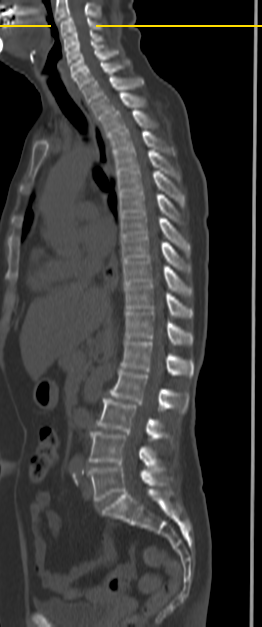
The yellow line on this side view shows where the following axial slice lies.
The slice is at C3.
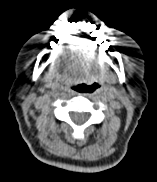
Axial CT, soft-tissue window.
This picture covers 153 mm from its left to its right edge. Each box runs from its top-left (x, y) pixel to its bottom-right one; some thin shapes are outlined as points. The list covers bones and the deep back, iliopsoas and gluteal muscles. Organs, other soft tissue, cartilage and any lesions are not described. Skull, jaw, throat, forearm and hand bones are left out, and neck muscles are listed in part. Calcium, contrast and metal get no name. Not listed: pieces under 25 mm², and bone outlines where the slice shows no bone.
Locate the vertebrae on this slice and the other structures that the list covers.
Labeled structures:
C3 vertebra: (53, 96) to (106, 138)